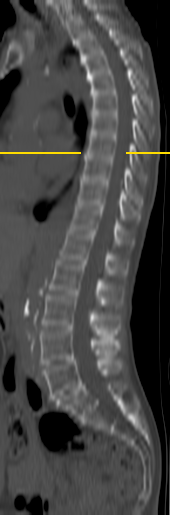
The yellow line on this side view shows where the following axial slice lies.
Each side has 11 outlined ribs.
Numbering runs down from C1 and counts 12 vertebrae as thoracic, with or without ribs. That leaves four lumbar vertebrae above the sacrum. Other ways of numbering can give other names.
The slice is at T8.
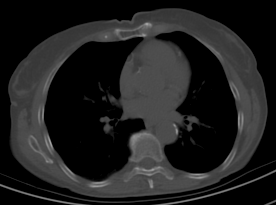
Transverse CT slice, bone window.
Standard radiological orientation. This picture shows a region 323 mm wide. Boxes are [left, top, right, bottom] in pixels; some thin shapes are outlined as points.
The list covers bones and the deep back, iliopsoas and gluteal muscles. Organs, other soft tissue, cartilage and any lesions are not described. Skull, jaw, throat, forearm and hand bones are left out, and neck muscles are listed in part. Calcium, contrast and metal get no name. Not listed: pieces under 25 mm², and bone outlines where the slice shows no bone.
Part of T7 at [148, 179, 152, 186]. The T8 vertebra is at [132, 133, 162, 161] and [126, 166, 173, 180]. Left 4th rib at [201, 41, 222, 60]. The left 5th rib is at [230, 83, 239, 100]. Left 6th rib at [238, 112, 242, 132]. The left 7th rib is at [222, 150, 235, 169]. Left 8th rib at [185, 174, 207, 178]. Right 4th rib at [43, 64, 59, 92]. The right 5th rib is at [38, 107, 43, 124]. The right 6th rib is at [44, 134, 53, 154]. Right 7th rib at [61, 164, 76, 181]. Right 8th rib: [89, 180, 110, 187]. The sternum is at [119, 25, 146, 38]. Right scapula: [28, 136, 52, 162]. The left deep back muscles are at [154, 175, 184, 188]. Right deep back muscles: [115, 176, 147, 190].